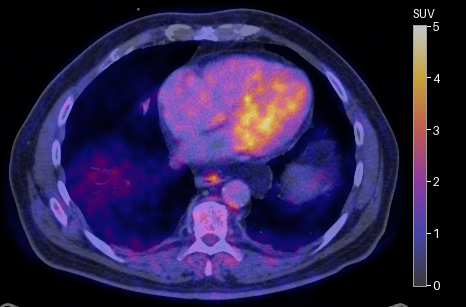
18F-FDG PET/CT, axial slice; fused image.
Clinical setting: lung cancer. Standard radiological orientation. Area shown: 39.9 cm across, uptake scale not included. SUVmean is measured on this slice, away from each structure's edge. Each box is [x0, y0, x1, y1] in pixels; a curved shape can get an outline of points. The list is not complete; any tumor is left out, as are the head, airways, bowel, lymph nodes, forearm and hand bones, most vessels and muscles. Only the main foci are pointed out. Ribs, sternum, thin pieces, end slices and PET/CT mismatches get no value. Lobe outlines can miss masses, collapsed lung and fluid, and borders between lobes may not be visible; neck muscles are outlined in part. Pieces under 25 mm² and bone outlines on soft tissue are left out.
The slice passes through the chest.
The lower lobe of the left lung is at [247, 147, 354, 254], mean SUV 0.6. The lower lobe of the right lung is at [65, 137, 192, 253], mean SUV 0.8. The middle lobe of the right lung is at [61, 43, 197, 168], mean SUV 0.4. The upper lobe of the left lung is at outline 268,44 292,50 326,78 352,129 352,148 342,151 338,141 328,137 313,140 297,153 291,151 302,135 315,125 315,86 301,66 280,52 271,51, mean SUV 0.1. Spleen at [293, 174, 312, 191]. Heart muscle outline 284,67 301,70 309,80 312,87 309,111 286,145 272,153 254,156 248,153 248,147 273,140 295,119 305,96 301,78 285,74 273,80 257,99 231,117 226,125 219,119 219,114 245,87: mean SUV 2.4. The left atrium is at [181, 129, 244, 160], mean SUV 1.2. The right atrium is at [158, 73, 217, 139], mean SUV 1.7. Left ventricle, [227, 75, 304, 148], mean SUV 3.2. The right ventricle is at [187, 55, 283, 114], mean SUV 1.9. Aorta, [222, 180, 249, 206], mean SUV 1.5. Left paraspinal muscles, [214, 255, 266, 279], mean SUV 1.1. The right paraspinal muscles are at [151, 255, 204, 277], mean SUV 1.2. Right scapula at [50, 198, 66, 224]. The sternum is at [194, 33, 218, 40]. Vertebrae (parts of two levels), [178, 201, 241, 260] and [205, 261, 210, 274], mean SUV 1.8. Right ribs at [108, 52, 118, 60] and [59, 98, 72, 125] and [53, 141, 60, 166] and [59, 181, 69, 205] and [85, 232, 124, 260]. Left ribs: [328, 73, 346, 102] and [355, 123, 361, 145] and [355, 163, 361, 185] and [315, 215, 346, 251].